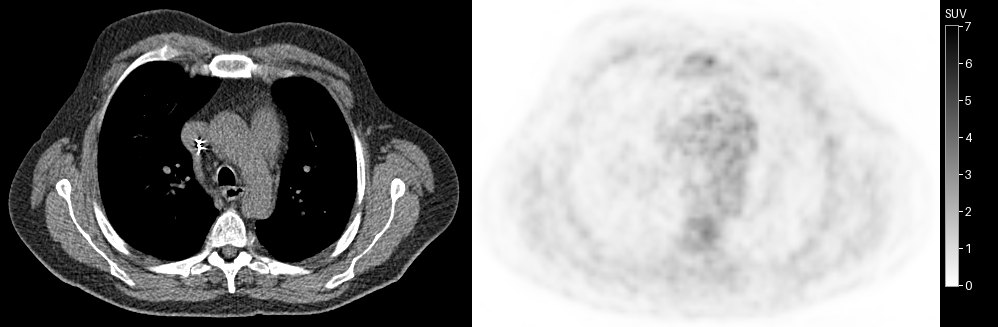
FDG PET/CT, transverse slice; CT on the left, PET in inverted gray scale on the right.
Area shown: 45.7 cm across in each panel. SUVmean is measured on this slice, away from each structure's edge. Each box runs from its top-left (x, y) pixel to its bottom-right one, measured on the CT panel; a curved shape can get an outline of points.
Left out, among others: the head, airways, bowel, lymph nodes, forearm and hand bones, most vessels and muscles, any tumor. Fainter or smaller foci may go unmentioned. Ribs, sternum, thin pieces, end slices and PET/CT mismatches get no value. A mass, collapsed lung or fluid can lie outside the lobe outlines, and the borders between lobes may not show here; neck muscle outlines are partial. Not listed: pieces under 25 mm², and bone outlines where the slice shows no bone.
Chest.
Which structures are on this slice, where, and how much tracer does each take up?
Left lower lobe: (257, 234) to (294, 261). Right lower lobe at (191, 242) to (202, 253). The left upper lobe is at (257, 79) to (356, 259), SUVmean about 0.6. Right upper lobe (98, 62) to (217, 258): SUVmean about 0.5. Aorta, (212, 113) to (271, 218), SUVmean about 1.9. The pulmonary artery is at (252, 111) to (274, 145). Left deep back muscles, (237, 268) to (271, 289), SUVmean about 1.3. Right deep back muscles, (188, 268) to (225, 290), SUVmean about 1.1. Left scapula outline (395, 179) (403, 183) (404, 190) (394, 203) (389, 224) (370, 248) (355, 261) (353, 275) (332, 286) (327, 286) (333, 276) (343, 273) (353, 259) (371, 244) (387, 223) (392, 204) (390, 187): SUVmean about 0.9. Right scapula outline (64, 179) (71, 187) (70, 201) (76, 222) (93, 244) (132, 280) (132, 284) (111, 272) (108, 260) (79, 230) (67, 201) (56, 187): SUVmean about 1.1. The sternum is at (209, 55) to (253, 78). The vertebrae (parts of two levels) are at (211, 211) to (245, 246) and (209, 253) to (222, 261) and (235, 253) to (248, 261) and outline (246, 257) (250, 259) (234, 273) (233, 292) (229, 292) (229, 282) (225, 271) (209, 260) (233, 263) and (251, 262) to (267, 272) and (191, 263) to (208, 273), SUVmean about 2.4. Right ribs: outline (163, 48) (167, 50) (165, 59) (152, 59) (151, 61) (141, 62) (120, 80) (116, 89) (108, 99) (103, 113) (108, 97) (111, 95) (114, 86) (129, 66) (141, 56) (157, 50) (162, 50) and outline (95, 208) (124, 242) (128, 253) (121, 252) (109, 241) (98, 222) and outline (208, 248) (207, 254) (189, 268) (187, 275) (155, 270) (169, 263) (196, 257). The left ribs are at (355, 136) to (364, 202) and outline (357, 216) (358, 227) (354, 231) (353, 238) (341, 252) (332, 255) (340, 239) (345, 235) and (262, 258) to (304, 273).